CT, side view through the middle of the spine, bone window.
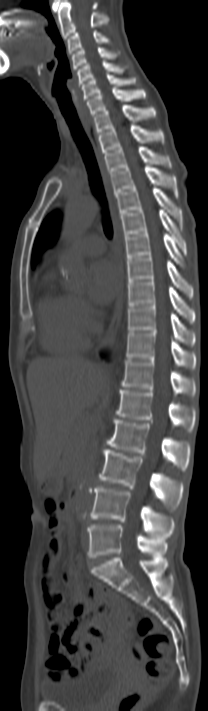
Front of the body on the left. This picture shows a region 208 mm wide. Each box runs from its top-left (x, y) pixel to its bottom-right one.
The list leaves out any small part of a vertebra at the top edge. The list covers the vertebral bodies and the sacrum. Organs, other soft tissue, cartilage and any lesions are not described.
C2 at (58, 0) to (74, 38) (cut by the top edge). C3 at (68, 36) to (80, 50). The C4 vertebra is at (72, 53) to (84, 65). C5: (78, 67) to (90, 80). C6 at (83, 82) to (96, 95). C7 at (88, 97) to (103, 111). T1 at (95, 114) to (110, 128). The T2 vertebra is at (100, 132) to (118, 149). T3 at (105, 152) to (126, 170). The T4 vertebra is at (111, 171) to (132, 191). T5: (117, 192) to (139, 211). T6 at (122, 213) to (145, 233). T7: (126, 236) to (149, 257). The T8 vertebra is at (128, 258) to (152, 278). The T9 vertebra is at (128, 283) to (154, 305). T10: (128, 309) to (154, 329). T11: (127, 333) to (154, 356). The T12 vertebra is at (123, 363) to (152, 386). L1: (118, 390) to (151, 419). L2: (110, 420) to (146, 450). L3 at (101, 450) to (141, 485). L4 at (94, 488) to (129, 518). L5: (89, 525) to (121, 556). Sacrum and coccyx: (91, 555) to (188, 686).